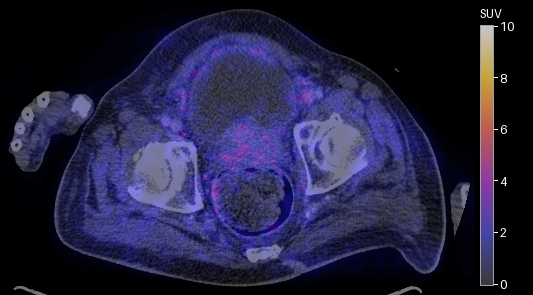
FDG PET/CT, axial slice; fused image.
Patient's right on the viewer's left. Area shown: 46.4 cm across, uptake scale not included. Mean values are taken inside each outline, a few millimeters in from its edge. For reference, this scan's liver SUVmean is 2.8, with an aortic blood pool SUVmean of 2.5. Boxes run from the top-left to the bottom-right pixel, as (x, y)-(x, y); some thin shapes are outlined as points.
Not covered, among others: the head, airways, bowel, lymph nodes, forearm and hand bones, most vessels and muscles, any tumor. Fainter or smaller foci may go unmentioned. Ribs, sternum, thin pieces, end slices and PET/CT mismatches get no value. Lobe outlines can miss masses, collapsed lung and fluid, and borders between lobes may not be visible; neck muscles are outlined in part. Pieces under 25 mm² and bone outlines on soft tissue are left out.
Pelvic level.
| Structure | Location | Uptake |
|---|---|---|
| left external iliac or femoral artery | (314, 89)-(322, 98) | - |
| right external iliac or femoral artery | (161, 115)-(170, 124) | - |
| left external iliac or femoral vein | (303, 90)-(314, 103) | - |
| right external iliac or femoral vein | (171, 118)-(182, 132) | - |
| left gluteus maximus | (297, 182)-(420, 249) | mean SUV 0.7 |
| right gluteus maximus | (87, 216)-(237, 266) | mean SUV 1.4 |
| left gluteus medius | (378, 116)-(403, 183) | mean SUV 1.1 |
| right gluteus medius | (92, 153)-(120, 215) | mean SUV 1.5 |
| left gluteus minimus | (364, 112)-(387, 177) | mean SUV 1.7 |
| right gluteus minimus | outline (110, 152) (114, 153) (117, 168) (129, 194) (142, 204) (124, 200) (118, 194) (109, 178) | mean SUV 1.8 |
| left iliopsoas muscle | (311, 85)-(354, 118) | mean SUV 1.4 |
| right iliopsoas muscle | (126, 116)-(168, 140) | mean SUV 1.1 |
| left iliac bone and acetabulum | (294, 115)-(365, 194) | mean SUV 1.2 |
| right iliac bone and acetabulum | (135, 141)-(202, 212) | mean SUV 1.2 |
| sacrum | (246, 246)-(280, 261) | mean SUV 1.0 |
| left femur | (320, 124)-(367, 167) | mean SUV 0.8 |
| right femur | (130, 157)-(168, 191) | mean SUV 0.7 |